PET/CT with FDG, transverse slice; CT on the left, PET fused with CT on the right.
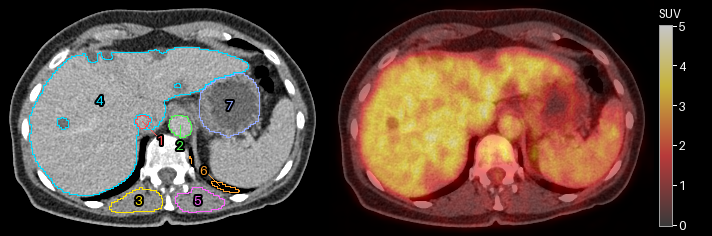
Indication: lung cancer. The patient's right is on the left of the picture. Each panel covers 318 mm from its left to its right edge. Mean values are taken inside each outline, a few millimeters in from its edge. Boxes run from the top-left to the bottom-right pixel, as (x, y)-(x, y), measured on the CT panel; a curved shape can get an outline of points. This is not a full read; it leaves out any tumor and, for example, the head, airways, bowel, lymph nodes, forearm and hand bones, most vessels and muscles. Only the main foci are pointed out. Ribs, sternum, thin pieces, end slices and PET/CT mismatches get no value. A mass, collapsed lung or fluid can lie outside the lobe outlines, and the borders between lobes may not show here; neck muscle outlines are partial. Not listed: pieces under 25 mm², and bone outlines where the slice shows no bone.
Lower chest and upper abdomen.
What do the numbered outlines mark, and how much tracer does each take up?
1: inferior vena cava
2: aorta, SUVmean about 2.8, similar to the liver
3: right deep back muscles, SUVmean about 0.9
4: liver, SUVmean about 3.1
5: left deep back muscles, SUVmean about 0.9
6: left lower lobe
7: stomach, SUVmean about 1.6, below the liver
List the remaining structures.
Right lower lobe: outline (143, 139) (145, 139) (145, 144) (144, 145) (144, 152) (142, 153) (142, 164) (141, 166) (139, 167) (139, 174) (138, 175) (138, 177) (134, 179) (133, 183) (132, 183) (130, 186) (128, 186) (127, 188) (125, 189) (123, 189) (122, 191) (117, 192) (116, 194) (108, 195) (107, 197) (97, 198) (97, 196) (102, 195) (103, 193) (107, 193) (108, 192) (110, 192) (111, 190) (113, 190) (115, 188) (115, 187) (121, 186) (123, 182) (127, 181) (128, 179) (130, 178) (132, 175) (134, 174) (135, 170) (136, 170) (137, 169) (137, 167) (139, 166) (140, 158) (142, 157) (142, 142) (143, 141)
Spleen: (211, 98)-(295, 188); SUVmean about 2.4, below the liver
Portal and splenic vein: (243, 133)-(253, 144)
Vertebrae (parts of two levels): (146, 135)-(188, 191) and (165, 196)-(173, 209); SUVmean about 2.7
Right ribs: (51, 51)-(67, 66) and (31, 84)-(41, 98) and (22, 119)-(27, 137) and (141, 168)-(146, 178) and (37, 170)-(53, 189) and (85, 201)-(102, 206)
Left ribs: (263, 50)-(278, 63) and (285, 79)-(293, 92) and (297, 112)-(304, 126) and (277, 161)-(291, 178) and (188, 168)-(192, 174) and (231, 195)-(247, 200)